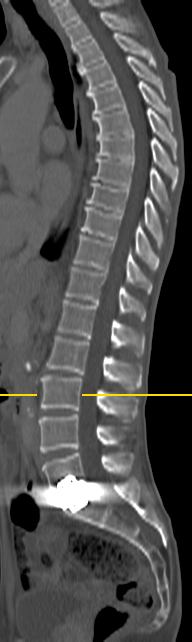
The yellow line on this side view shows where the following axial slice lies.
The line crosses the L3 vertebral body.
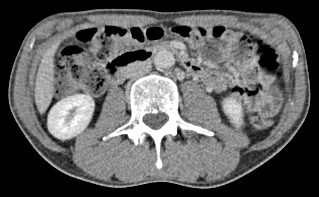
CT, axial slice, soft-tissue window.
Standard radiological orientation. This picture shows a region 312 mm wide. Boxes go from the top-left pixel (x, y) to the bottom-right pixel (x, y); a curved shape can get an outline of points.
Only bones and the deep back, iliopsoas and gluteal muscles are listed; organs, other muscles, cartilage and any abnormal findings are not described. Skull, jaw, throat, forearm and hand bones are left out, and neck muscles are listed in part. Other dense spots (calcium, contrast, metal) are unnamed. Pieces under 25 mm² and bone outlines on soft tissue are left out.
L3 vertebra at outline (147, 76) (170, 79) (177, 89) (177, 116) (186, 123) (213, 132) (213, 135) (206, 135) (177, 125) (174, 135) (164, 133) (159, 143) (160, 167) (157, 165) (157, 145) (148, 131) (141, 131) (137, 142) (126, 133) (103, 139) (132, 118) (132, 85). Left deep back muscles: (164, 136) to (236, 178). Right deep back muscles: (77, 139) to (154, 181). Left psoas at (182, 82) to (219, 125). Right psoas: (98, 88) to (125, 129).